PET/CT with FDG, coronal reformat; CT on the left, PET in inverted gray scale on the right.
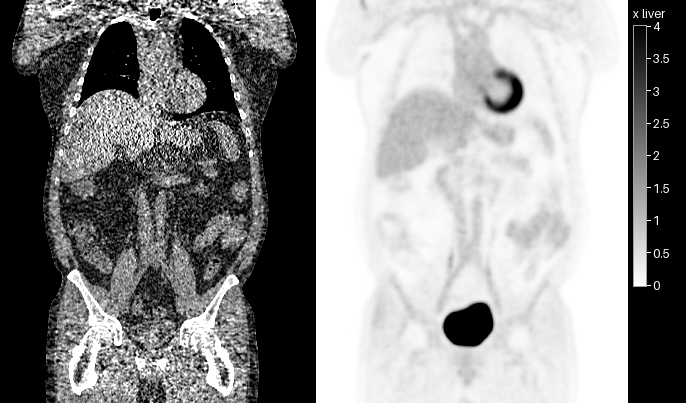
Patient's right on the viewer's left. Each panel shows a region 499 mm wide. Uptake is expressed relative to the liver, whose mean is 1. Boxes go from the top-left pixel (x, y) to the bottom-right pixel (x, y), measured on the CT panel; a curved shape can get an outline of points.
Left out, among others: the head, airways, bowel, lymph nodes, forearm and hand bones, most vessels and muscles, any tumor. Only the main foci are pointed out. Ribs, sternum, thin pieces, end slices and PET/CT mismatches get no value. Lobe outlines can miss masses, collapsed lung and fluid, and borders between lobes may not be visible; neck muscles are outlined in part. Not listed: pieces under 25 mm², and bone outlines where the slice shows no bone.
The plane lies in the middle of the trunk.
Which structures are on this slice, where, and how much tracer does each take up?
| Structure | Location | Uptake |
|---|---|---|
| left adrenal | (176, 160) to (185, 170) | - |
| bladder | (131, 319) to (173, 342) | peak above the display maximum of 4 x liver |
| left kidney | (195, 183) to (208, 197) | - |
| liver | (60, 91) to (158, 184) | mean uptake on this slice 1.0 times the whole liver's mean |
| lower lobe of the left lung | outline (222, 100) (233, 101) (239, 118) (233, 113) (225, 112) (224, 110) (200, 113) (184, 121) (175, 121) (173, 118) (176, 114) (178, 116) (189, 116) (205, 104) | about 0.1 x liver |
| lower lobe of the right lung | outline (89, 84) (126, 86) (136, 91) (137, 97) (132, 97) (130, 94) (119, 90) (103, 90) (91, 94) (86, 100) (82, 100) (79, 106) (82, 85) | about 0.4 x liver |
| middle lobe of the right lung | (84, 67) to (138, 90) | about 0.2 x liver |
| upper lobe of the left lung | (181, 19) to (233, 103) | about 0.2 x liver |
| upper lobe of the right lung | (87, 23) to (137, 69) | about 0.2 x liver |
| pancreas | (203, 166) to (216, 178) | - |
| spleen | (208, 122) to (238, 162) | about 0.6 x liver |
| stomach with its contents | (165, 127) to (200, 150) | about 0.9 x liver |
| left lobe of the thyroid | (162, 0) to (166, 8) | - |
| right lobe of the thyroid | (143, 0) to (149, 9) | - |
| heart muscle | outline (181, 72) (196, 73) (205, 86) (203, 102) (191, 112) (177, 112) (169, 105) (171, 103) (180, 107) (190, 106) (200, 94) (197, 82) (188, 75) (178, 77) | above the display maximum of 4 x liver |
| left atrium | (167, 86) to (171, 99) | - |
| right atrium | (139, 73) to (163, 105) | about 0.9 x liver |
| left ventricle | (169, 76) to (199, 106) | about 1.4 x liver |
| aorta | (150, 37) to (172, 75) and (155, 189) to (165, 244) | about 0.8 x liver |
| left iliac artery | outline (162, 243) (164, 245) (164, 255) (166, 256) (166, 266) (173, 277) (176, 291) (163, 269) (158, 254) (158, 246) | - |
| right iliac artery | outline (142, 270) (138, 282) (133, 287) (133, 291) (131, 292) (129, 298) (124, 299) (124, 296) (129, 289) (132, 277) | - |
| left common iliac vein | (150, 251) to (160, 267) | - |
| left iliac vein | (176, 297) to (183, 313) | - |
| right common iliac vein | (139, 252) to (150, 269) | about 0.8 x liver |
| right iliac vein | (120, 300) to (128, 313) | - |
| IVC | (137, 177) to (152, 251) and (143, 104) to (158, 118) | about 0.8 x liver |
| pulmonary artery | (161, 53) to (175, 65) | about 0.9 x liver |
| left gluteus medius | (226, 287) to (244, 336) | about 0.4 x liver |
| right gluteus medius | (56, 290) to (73, 343) | about 0.6 x liver |
| left gluteus minimus | (218, 292) to (230, 338) | about 0.3 x liver |
| right gluteus minimus | (71, 284) to (84, 329) | about 0.4 x liver |
| left iliopsoas muscle | outline (174, 243) (179, 243) (187, 255) (192, 268) (194, 291) (197, 295) (201, 295) (213, 287) (217, 281) (225, 276) (221, 289) (201, 313) (194, 316) (188, 316) (185, 313) (183, 302) (176, 289) (173, 266) | about 0.3 x liver |
| right iliopsoas muscle | (83, 251) to (133, 314) | about 0.3 x liver |
| left iliac bone and acetabulum | outline (230, 274) (233, 274) (237, 283) (230, 286) (222, 295) (215, 311) (213, 326) (200, 327) (191, 336) (192, 334) (189, 334) (186, 346) (181, 345) (179, 337) (183, 322) (203, 313) (212, 299) (222, 289) (225, 280) | about 0.6 x liver |
| left pubis | (156, 358) to (166, 370) | - |
| right iliac bone and acetabulum | outline (74, 268) (78, 271) (84, 286) (100, 308) (106, 314) (116, 318) (121, 325) (122, 340) (119, 345) (115, 345) (114, 337) (110, 336) (103, 327) (92, 327) (89, 324) (89, 309) (85, 304) (84, 297) (68, 277) (68, 274) | about 0.6 x liver |
| right pubis | (134, 358) to (144, 370) | - |
| left femur | (190, 328) to (233, 396) | about 0.2 x liver |
| right femur | (68, 327) to (111, 395) | about 0.3 x liver |
| left humerus | (237, 0) to (263, 15) | about 0.5 x liver |
| right humerus | (44, 0) to (73, 15) | about 0.4 x liver |
| left scapula | (233, 0) to (244, 17) and (218, 0) to (227, 5) | - |
| right ribs | (111, 16) to (123, 22) and (98, 28) to (103, 34) and (87, 47) to (92, 53) and (83, 62) to (88, 68) and (78, 78) to (83, 84) and (74, 94) to (79, 99) and (70, 107) to (74, 115) and (64, 126) to (68, 132) and (59, 149) to (61, 154) | - |
| left ribs | (185, 13) to (196, 18) and (205, 25) to (211, 31) and (218, 41) to (224, 47) and (225, 57) to (229, 63) and (230, 75) to (233, 81) and (234, 92) to (238, 99) and (239, 110) to (243, 118) and (245, 129) to (249, 135) and (249, 149) to (251, 156) | - |
Increased uptake in or close to the bladder lies at (126, 302) to (176, 346); peak above the display maximum of 4 x liver. The bladder's area of uptake on PET is larger than its outline on the CT.